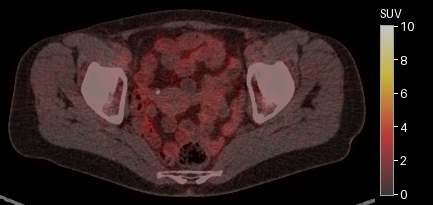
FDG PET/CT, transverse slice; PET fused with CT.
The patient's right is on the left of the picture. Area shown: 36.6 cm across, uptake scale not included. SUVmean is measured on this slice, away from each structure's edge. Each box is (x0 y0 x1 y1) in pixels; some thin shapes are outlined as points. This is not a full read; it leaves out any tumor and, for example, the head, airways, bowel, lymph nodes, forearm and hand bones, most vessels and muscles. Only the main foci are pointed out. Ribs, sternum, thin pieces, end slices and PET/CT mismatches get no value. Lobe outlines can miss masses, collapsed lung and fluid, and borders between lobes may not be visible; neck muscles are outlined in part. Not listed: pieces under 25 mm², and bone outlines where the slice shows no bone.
Pelvis.
Left external iliac or femoral artery: (255 39 262 47). Right external iliac or femoral artery: (112 42 120 49). The left external iliac or femoral vein is at (245 45 254 58). The right external iliac or femoral vein is at (120 47 131 61). Left gluteus maximus, outline 337,107 339,118 330,137 272,155 245,171 232,171 235,159 269,136 285,128 307,124, SUVmean 0.5. The right gluteus maximus is at outline 40,110 61,121 94,128 128,145 150,165 154,177 143,177 113,158 49,140 40,129, SUVmean 0.5. Left gluteus medius outline 322,56 330,56 336,62 339,104 321,117 283,124 289,116 301,112 318,91 318,59: SUVmean 0.6. The right gluteus medius is at (31 58 70 118), SUVmean 0.8. Left gluteus minimus outline 306,55 313,58 313,84 302,103 290,114 280,117 297,89: SUVmean 0.7. Right gluteus minimus, outline 64,65 70,67 77,91 94,115 75,106 64,94 60,86, SUVmean 0.8. The left iliopsoas is at (252 35 297 61), SUVmean 0.7. Right iliopsoas (78 36 124 66): SUVmean 0.7. The left ilium and acetabulum are at (246 62 293 123), SUVmean 0.9. Right ilium and acetabulum, (83 62 127 123), SUVmean 0.9. Sacrum: (157 170 220 183).